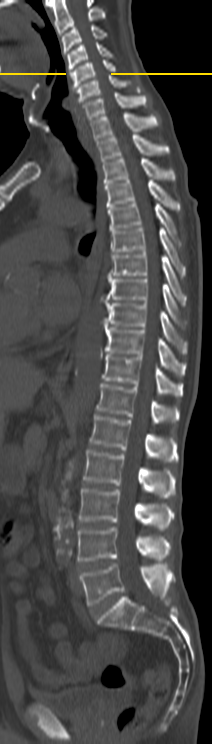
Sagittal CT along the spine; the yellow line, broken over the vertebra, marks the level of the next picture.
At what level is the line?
Level: C5.
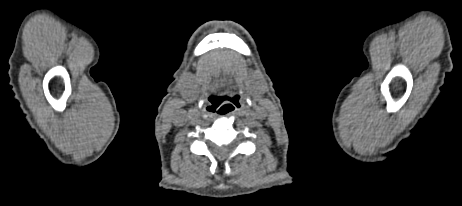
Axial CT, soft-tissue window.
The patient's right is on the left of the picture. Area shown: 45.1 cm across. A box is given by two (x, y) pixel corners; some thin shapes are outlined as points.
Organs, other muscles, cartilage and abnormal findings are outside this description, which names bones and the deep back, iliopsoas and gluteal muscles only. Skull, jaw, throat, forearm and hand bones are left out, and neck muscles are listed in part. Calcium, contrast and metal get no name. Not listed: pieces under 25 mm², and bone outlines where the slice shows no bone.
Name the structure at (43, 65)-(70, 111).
Right humerus.
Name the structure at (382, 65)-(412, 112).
Left humerus.
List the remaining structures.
Left deep back muscles (part): (233, 161)-(247, 177)
C5 vertebra: (188, 118)-(238, 144) and (191, 144)-(216, 172) and (231, 144)-(253, 157) and (242, 127)-(255, 137) and (225, 161)-(229, 172)
Part of C6: (194, 141)-(204, 146) and (240, 142)-(250, 146)